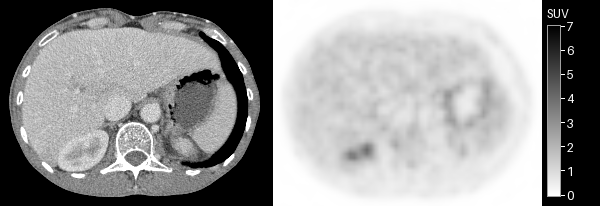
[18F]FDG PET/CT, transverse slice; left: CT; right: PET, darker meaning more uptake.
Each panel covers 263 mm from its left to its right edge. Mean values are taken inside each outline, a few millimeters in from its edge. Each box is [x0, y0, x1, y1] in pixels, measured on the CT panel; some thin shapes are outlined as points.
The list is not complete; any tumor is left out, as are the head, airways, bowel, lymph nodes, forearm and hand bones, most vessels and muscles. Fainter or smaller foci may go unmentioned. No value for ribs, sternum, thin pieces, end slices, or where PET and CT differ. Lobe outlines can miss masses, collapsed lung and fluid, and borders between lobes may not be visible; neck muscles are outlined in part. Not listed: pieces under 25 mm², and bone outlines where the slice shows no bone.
Lower chest and upper abdomen.
Left adrenal gland: [166, 119, 171, 132]. The right adrenal gland is at [103, 122, 115, 127]. Left kidney: [172, 137, 193, 155]. The right kidney is at [57, 130, 108, 170], SUVmean 1.6. Liver [22, 28, 215, 163]: SUVmean 1.3. Left lower lobe: outline 211,42 218,42 225,48 241,73 247,96 247,116 239,141 227,158 208,166 194,166 208,161 226,143 239,115 236,87 226,75 222,57 209,44. Left upper lobe at [200, 33, 216, 43]. Spleen, [192, 87, 235, 150], SUVmean 1.6. The stomach is at [165, 68, 224, 130], SUVmean 1.6. Aorta [140, 104, 161, 123]: SUVmean 0.9. The inferior vena cava is at [105, 96, 130, 121], SUVmean 1.0. The left deep back muscles are at [140, 173, 202, 193], SUVmean 0.6. The right deep back muscles are at [74, 174, 131, 193], SUVmean 0.6. Vertebra outline 129,122 138,122 147,128 151,136 151,155 170,168 170,172 140,169 136,176 131,169 100,172 117,160 117,133: SUVmean 1.6. The right ribs are at [39, 31, 58, 44] and [23, 67, 30, 75] and [17, 91, 22, 104] and [20, 127, 27, 141] and [42, 162, 51, 172] and [72, 173, 84, 177]. Left ribs: [212, 30, 225, 43] and [239, 62, 245, 73] and [246, 88, 252, 98] and [246, 116, 250, 130] and [223, 154, 233, 164] and [186, 170, 199, 175].